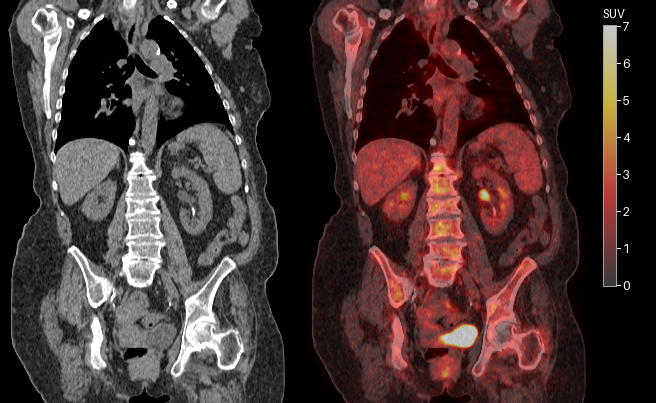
PET/CT with FDG, coronal view; CT on the left, PET fused with CT on the right.
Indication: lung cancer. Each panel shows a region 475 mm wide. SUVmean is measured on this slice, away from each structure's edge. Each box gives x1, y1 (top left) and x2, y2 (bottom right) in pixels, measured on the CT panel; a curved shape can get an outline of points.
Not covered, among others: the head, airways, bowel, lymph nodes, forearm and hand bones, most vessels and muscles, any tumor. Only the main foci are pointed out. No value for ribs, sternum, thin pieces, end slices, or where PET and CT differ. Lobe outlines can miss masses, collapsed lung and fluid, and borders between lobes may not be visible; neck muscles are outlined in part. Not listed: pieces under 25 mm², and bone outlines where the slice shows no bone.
The plane lies in the middle of the trunk.
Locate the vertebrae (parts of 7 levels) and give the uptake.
At x1=123 y1=0 x2=135 y2=6 and x1=129 y1=141 x2=133 y2=143 and x1=131 y1=152 x2=140 y2=155 and x1=129 y1=157 x2=151 y2=173 and x1=126 y1=176 x2=155 y2=194 and x1=126 y1=197 x2=158 y2=215 and x1=126 y1=217 x2=161 y2=237 and x1=124 y1=242 x2=164 y2=261; SUVmean 3.1.
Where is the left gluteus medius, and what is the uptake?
At x1=227 y1=272 x2=248 y2=323; SUVmean 0.6.
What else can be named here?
Right clavicle: x1=78 y1=9 x2=88 y2=18; SUVmean 0.8
Right psoas: x1=108 y1=197 x2=125 y2=260; SUVmean 1.2
Right gluteus maximus: x1=41 y1=292 x2=87 y2=398; SUVmean 0.6
Left kidney: x1=171 y1=167 x2=211 y2=233; SUVmean 1.9
Right lower lobe: x1=54 y1=79 x2=133 y2=151; SUVmean 0.5
Left humerus: x1=201 y1=0 x2=225 y2=18; SUVmean 1.6
Left femur: x1=192 y1=321 x2=242 y2=370; SUVmean 1.3
Stomach: x1=168 y1=142 x2=183 y2=151
Right kidney: x1=82 y1=178 x2=115 y2=218; SUVmean 2.0
Pulmonary artery: x1=152 y1=56 x2=167 y2=72; SUVmean 1.1
Left ilium, acetabulum and ischium: outline 223,257 229,257 234,262 234,269 220,279 215,289 210,306 214,323 212,325 200,325 193,330 191,335 203,348 191,351 187,356 182,372 173,378 171,366 176,361 181,348 185,325 185,300 201,290 213,275; SUVmean 2.0
Right adrenal gland: x1=112 y1=159 x2=118 y2=168
Left lower lobe: x1=157 y1=97 x2=231 y2=145; SUVmean 0.5
Left iliopsoas: outline 161,201 172,219 180,238 184,258 189,268 190,280 195,281 214,268 207,282 200,290 191,295 185,295 178,281 171,275 167,258 167,236 162,224; SUVmean 1.0
Spleen: x1=176 y1=124 x2=240 y2=192; SUVmean 1.9
Aorta: x1=141 y1=96 x2=158 y2=153 and x1=141 y1=41 x2=158 y2=57; SUVmean 1.5
Right ilium: outline 70,246 75,246 79,249 91,271 103,279 105,299 97,306 90,305 88,301 84,274 76,259 68,252 68,247; SUVmean 2.5
Liver: x1=55 y1=139 x2=118 y2=203; SUVmean 2.0
Pancreas: x1=194 y1=163 x2=199 y2=166
Right iliacus: x1=91 y1=262 x2=100 y2=273
Left ribs: x1=163 y1=17 x2=172 y2=23 and x1=179 y1=30 x2=187 y2=36 and x1=194 y1=47 x2=200 y2=55 and x1=204 y1=66 x2=210 y2=74 and x1=214 y1=84 x2=219 y2=93 and x1=223 y1=99 x2=228 y2=108 and x1=229 y1=114 x2=234 y2=125 and x1=235 y1=137 x2=240 y2=143 and x1=242 y1=159 x2=245 y2=166 and x1=245 y1=186 x2=247 y2=190
Sacrum: x1=119 y1=259 x2=155 y2=286 and x1=105 y1=279 x2=112 y2=295; SUVmean 2.2
Left iliac vein: x1=159 y1=268 x2=177 y2=297; SUVmean 1.1
Right gluteus medius: x1=57 y1=255 x2=81 y2=316; SUVmean 0.7
Left gluteus maximus: x1=227 y1=381 x2=238 y2=400; SUVmean 0.7
Left upper lobe: x1=146 y1=17 x2=219 y2=100; SUVmean 0.6
Right humerus: x1=32 y1=7 x2=58 y2=35; SUVmean 1.3
Left gluteus minimus: x1=214 y1=283 x2=228 y2=325; SUVmean 0.7
Right hip bone: x1=90 y1=317 x2=105 y2=368; SUVmean 1.9
Right ribs: x1=94 y1=15 x2=102 y2=23 and x1=81 y1=32 x2=88 y2=38 and x1=70 y1=51 x2=75 y2=57 and x1=63 y1=69 x2=67 y2=78 and x1=59 y1=86 x2=64 y2=95 and x1=56 y1=99 x2=61 y2=108 and x1=55 y1=112 x2=60 y2=123 and x1=52 y1=129 x2=56 y2=140 and x1=51 y1=152 x2=54 y2=160 and x1=52 y1=180 x2=56 y2=188
Left clavicle: x1=167 y1=0 x2=175 y2=8
Right scapula: outline 59,24 61,33 49,71 48,106 50,115 48,117 43,98 46,66 44,36 56,32 and x1=66 y1=19 x2=73 y2=27 and x1=45 y1=6 x2=53 y2=8; SUVmean 1.7
Right upper lobe: x1=65 y1=19 x2=126 y2=89; SUVmean 0.5
Urinary bladder: x1=162 y1=324 x2=173 y2=329
Increased uptake in or close to the urinary bladder lies at x1=138 y1=324 x2=175 y2=346; peak above SUV 7, the top of the scale. On PET there is increased uptake at x1=179 y1=189 x2=187 y2=200, in or next to the left kidney (peak above SUV 7, the top of the scale). Increased uptake in or close to the right kidney lies at x1=99 y1=193 x2=104 y2=198; peak SUV 4.5 in this picture.